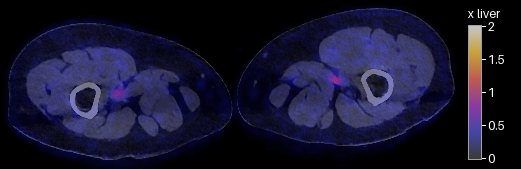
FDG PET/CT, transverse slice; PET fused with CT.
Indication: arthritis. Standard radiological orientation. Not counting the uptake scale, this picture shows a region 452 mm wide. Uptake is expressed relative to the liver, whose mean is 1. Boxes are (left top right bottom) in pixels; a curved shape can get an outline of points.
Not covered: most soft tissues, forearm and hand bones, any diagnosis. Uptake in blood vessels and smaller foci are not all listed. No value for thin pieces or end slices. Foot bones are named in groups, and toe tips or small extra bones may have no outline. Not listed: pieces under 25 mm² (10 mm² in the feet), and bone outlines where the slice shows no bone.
Thigh level.
The left femur is at (361 67 394 105), mean uptake 0.1 times the liver's. The right femur is at (69 81 100 118), mean uptake 0.1 times the liver's.